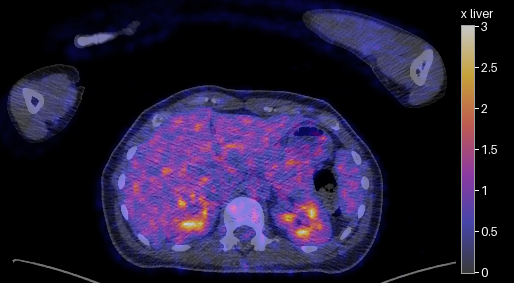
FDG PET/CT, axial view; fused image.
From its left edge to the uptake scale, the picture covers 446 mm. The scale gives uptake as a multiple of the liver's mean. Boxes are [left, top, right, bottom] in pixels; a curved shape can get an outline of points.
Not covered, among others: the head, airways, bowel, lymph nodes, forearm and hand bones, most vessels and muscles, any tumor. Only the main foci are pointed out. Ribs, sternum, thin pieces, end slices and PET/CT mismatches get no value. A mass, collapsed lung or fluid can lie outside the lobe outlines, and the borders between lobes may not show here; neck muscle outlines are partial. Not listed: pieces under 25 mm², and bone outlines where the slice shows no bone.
Abdominal level.
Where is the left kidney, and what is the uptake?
At [272, 201, 331, 243]; about 1.6 x liver.
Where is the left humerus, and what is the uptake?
At [410, 48, 432, 85]; about 0.3 x liver.
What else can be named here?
Right paraspinal muscles: [192, 245, 240, 265]; about 0.2 x liver
Right humerus: [23, 88, 43, 113]; about 0.3 x liver
Right ribs: [153, 117, 158, 125] and [127, 146, 135, 158] and [119, 174, 124, 187] and [121, 205, 127, 218] and [138, 234, 147, 244] and [173, 245, 189, 250]
Spleen: [335, 150, 359, 218]; about 1.0 x liver
Liver: [125, 105, 301, 243]; mean uptake on this slice 1.0 times the whole liver's mean outside the focus
Vertebra: [219, 197, 278, 250]; about 0.8 x liver
Right kidney: [168, 202, 216, 240]; about 1.7 x liver
IVC: [208, 178, 233, 198]; about 0.8 x liver
Left ribs: [352, 151, 360, 162] and [362, 177, 368, 188] and [358, 205, 364, 216] and [341, 228, 351, 238] and [302, 246, 317, 252]
Left paraspinal muscles: [248, 245, 300, 265]; about 0.2 x liver
Aorta: [245, 181, 261, 197]
Pancreas: outline 274,148 288,156 293,180 313,188 311,197 283,192 262,167 237,166 240,159; about 0.8 x liver
Stomach with its contents: [288, 124, 331, 164]; about 0.8 x liver; in or next to it: up to 2.1 x liver
Increased uptake in or close to the left kidney lies at [285, 215, 292, 220], [296, 227, 311, 236] and [308, 208, 315, 218]; brightest of these: peak above the display maximum of 3 x liver. Increased uptake in or close to the right kidney lies at [181, 220, 203, 229]; peak above the display maximum of 3 x liver.
A focus of increased uptake lies over the liver, at [179, 200, 184, 205]; up to 2.5 x liver.